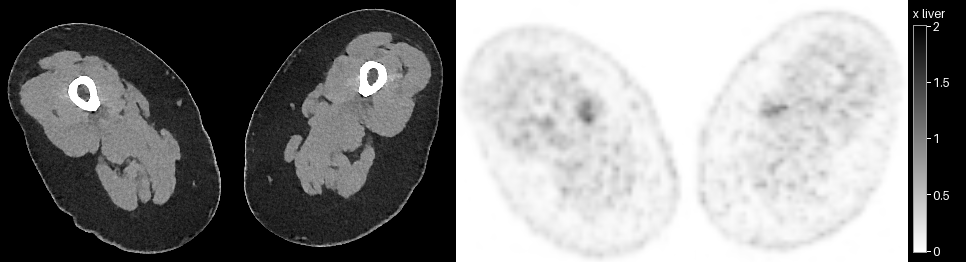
18F-FDG PET/CT, transverse slice; CT on the left, PET in inverted gray scale on the right.
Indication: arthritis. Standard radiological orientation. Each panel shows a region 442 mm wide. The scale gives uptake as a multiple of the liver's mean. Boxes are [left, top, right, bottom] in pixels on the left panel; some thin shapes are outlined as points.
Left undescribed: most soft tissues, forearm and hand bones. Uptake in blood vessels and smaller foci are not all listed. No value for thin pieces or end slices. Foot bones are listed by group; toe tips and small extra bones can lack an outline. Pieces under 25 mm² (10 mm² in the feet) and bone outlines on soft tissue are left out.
Thigh level.
The left femur is at [359, 59, 387, 95], mean uptake 0.2 times the liver's. Right femur, [67, 74, 98, 109], mean uptake 0.2 times the liver's.